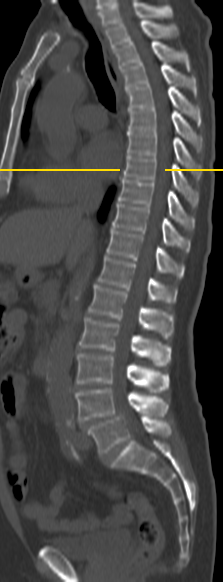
The yellow line on this side view shows where the following axial slice lies.
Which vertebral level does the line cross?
The line runs through the body of T8.
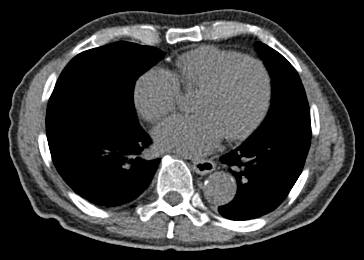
Transverse CT slice, soft-tissue window.
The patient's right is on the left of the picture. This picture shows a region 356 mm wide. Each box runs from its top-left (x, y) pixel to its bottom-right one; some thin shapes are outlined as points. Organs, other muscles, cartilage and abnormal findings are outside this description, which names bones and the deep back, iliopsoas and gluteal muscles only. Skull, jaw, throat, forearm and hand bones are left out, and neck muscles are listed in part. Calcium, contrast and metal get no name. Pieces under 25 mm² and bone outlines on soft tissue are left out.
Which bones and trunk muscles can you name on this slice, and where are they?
| Structure | Location |
|---|---|
| part of T7 | (167, 220) to (174, 236) |
| T8 vertebra | (138, 160) to (204, 224) |
| left 5th rib | (267, 37) to (301, 72) |
| left 6th rib | (310, 105) to (318, 135) |
| left 7th rib | (288, 171) to (306, 204) |
| left 8th rib | (213, 216) to (263, 230) and (192, 194) to (203, 208) and (203, 212) to (209, 220) |
| right 5th rib | (73, 36) to (98, 53) |
| right 6th rib | (42, 74) to (55, 101) |
| right 7th rib | (39, 136) to (50, 167) |
| right 8th rib | (70, 194) to (109, 216) |
| sternum | (166, 27) to (201, 43) |
| left deep back muscles | (176, 217) to (218, 239) |
| right deep back muscles | (122, 214) to (166, 235) |